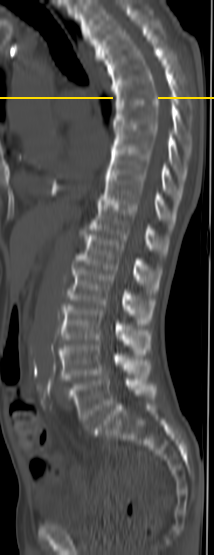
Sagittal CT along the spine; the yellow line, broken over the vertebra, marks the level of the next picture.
The slice is at T7.
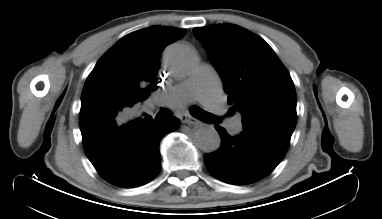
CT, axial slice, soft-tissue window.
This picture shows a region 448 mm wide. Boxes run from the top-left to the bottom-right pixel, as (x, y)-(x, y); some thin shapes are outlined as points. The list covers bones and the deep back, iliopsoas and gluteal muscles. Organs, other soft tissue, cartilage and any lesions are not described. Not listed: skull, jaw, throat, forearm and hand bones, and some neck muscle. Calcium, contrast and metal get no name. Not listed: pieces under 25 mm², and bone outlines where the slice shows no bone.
| Structure | Location |
|---|---|
| T7 vertebra | (163, 136)-(197, 170) and (168, 178)-(197, 192) |
| part of T8 | (185, 177)-(195, 181) and (169, 178)-(178, 181) |
| left 3rd rib | (261, 35)-(277, 52) |
| left 4th rib | (290, 71)-(299, 86) |
| left 5th rib | (296, 103)-(303, 116) |
| left 6th rib | (290, 132)-(298, 145) |
| left 7th rib | (272, 161)-(286, 177) |
| left 8th rib | outline (198, 167) (199, 172) (205, 178) (210, 178) (230, 186) (240, 187) (246, 191) (220, 190) (198, 175) |
| right 3rd rib | (119, 26)-(139, 37) |
| right 4th rib | (83, 62)-(94, 78) |
| right 5th rib | (73, 101)-(79, 114) |
| right 6th rib | (74, 129)-(80, 144) |
| right 7th rib | (82, 159)-(96, 177) |
| right 8th rib | outline (164, 167) (168, 170) (168, 175) (157, 186) (148, 192) (126, 193) (125, 190) (142, 187) (159, 180) (165, 172) |
| sternum | (181, 16)-(205, 27) |
| left humerus | (336, 87)-(353, 107) |
| right humerus | (30, 74)-(49, 96) |
| left deep back muscles | (188, 184)-(215, 198) |
| right deep back muscles | (157, 185)-(179, 197) |